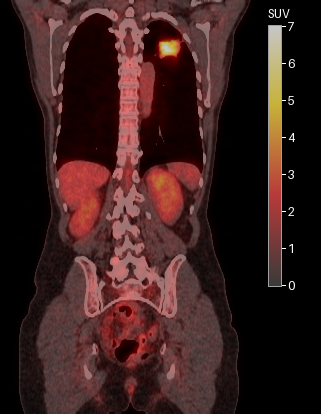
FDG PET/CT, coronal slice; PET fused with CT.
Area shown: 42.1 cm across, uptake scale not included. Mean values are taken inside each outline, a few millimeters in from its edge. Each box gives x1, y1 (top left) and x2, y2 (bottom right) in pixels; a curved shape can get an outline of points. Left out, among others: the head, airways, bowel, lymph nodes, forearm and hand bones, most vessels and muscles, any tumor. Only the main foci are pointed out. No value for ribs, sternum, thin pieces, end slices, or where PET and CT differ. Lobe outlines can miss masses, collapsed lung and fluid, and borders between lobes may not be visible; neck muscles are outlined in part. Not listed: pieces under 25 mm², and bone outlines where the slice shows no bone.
The plane lies in the back part of the trunk.
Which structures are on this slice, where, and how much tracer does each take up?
Left kidney, x1=146 y1=169 x2=183 y2=224, SUVmean 2.7, above the liver. Right kidney, x1=69 y1=197 x2=98 y2=235, SUVmean 2.7, above the liver. The liver is at x1=59 y1=161 x2=108 y2=209, SUVmean 2.3. Left lower lobe, x1=140 y1=54 x2=202 y2=173, SUVmean 0.5, well below the liver. Right lower lobe x1=57 y1=62 x2=118 y2=171: SUVmean 0.5, well below the liver. The left upper lobe is at x1=143 y1=21 x2=180 y2=57 and x1=178 y1=43 x2=193 y2=66, SUVmean 0.5, well below the liver. Right upper lobe x1=63 y1=13 x2=116 y2=83: SUVmean 0.4, well below the liver. The spleen is at x1=167 y1=161 x2=199 y2=188, SUVmean 1.8, below the liver. The aorta is at x1=140 y1=62 x2=155 y2=119, SUVmean 1.8, below the liver. Left deep back muscles x1=134 y1=217 x2=161 y2=259 and x1=135 y1=0 x2=151 y2=21: SUVmean 0.8. Right deep back muscles x1=99 y1=236 x2=119 y2=263 and x1=109 y1=0 x2=127 y2=18: SUVmean 0.9. The left gluteus maximus is at x1=162 y1=296 x2=220 y2=413, SUVmean 0.5. Right gluteus maximus, x1=38 y1=296 x2=100 y2=413, SUVmean 0.5. Left gluteus medius, x1=177 y1=262 x2=199 y2=319, SUVmean 0.5. Right gluteus medius, x1=64 y1=262 x2=84 y2=321, SUVmean 0.6. The left ilium is at x1=161 y1=255 x2=185 y2=316, SUVmean 1.3. The left ischium is at x1=167 y1=363 x2=173 y2=379. The left hip bone is at x1=160 y1=343 x2=165 y2=353. Right ilium, x1=74 y1=257 x2=99 y2=316, SUVmean 1.4. The right ischium is at x1=84 y1=363 x2=91 y2=377. Right hip bone at x1=92 y1=343 x2=94 y2=353. The sacrum is at x1=98 y1=268 x2=164 y2=312, SUVmean 1.4. Left clavicle at x1=191 y1=0 x2=204 y2=5. The right clavicle is at x1=60 y1=0 x2=69 y2=3. Left scapula outline 206,19 209,22 209,106 204,104 204,99 207,95 207,43 204,32 196,27 196,22 203,22 and x1=211 y1=0 x2=222 y2=3: SUVmean 0.7. Right scapula outline 50,17 52,19 60,19 61,21 53,30 50,41 51,78 55,90 54,95 51,91 49,61 50,30 48,21: SUVmean 0.8. Vertebrae (parts of 17 levels), x1=129 y1=0 x2=132 y2=3 and x1=125 y1=7 x2=133 y2=16 and x1=110 y1=9 x2=117 y2=20 and x1=142 y1=13 x2=149 y2=20 and x1=119 y1=19 x2=136 y2=29 and x1=115 y1=30 x2=123 y2=38 and x1=132 y1=30 x2=141 y2=40 and x1=121 y1=41 x2=124 y2=51 and x1=134 y1=41 x2=138 y2=53 and x1=120 y1=56 x2=139 y2=70 and x1=119 y1=71 x2=138 y2=85 and x1=120 y1=86 x2=136 y2=98 and x1=119 y1=101 x2=138 y2=113 and x1=119 y1=116 x2=136 y2=130 and x1=118 y1=131 x2=138 y2=147 and x1=117 y1=148 x2=139 y2=164 and x1=117 y1=167 x2=122 y2=179 and x1=133 y1=170 x2=139 y2=181 and x1=113 y1=185 x2=144 y2=216 and x1=112 y1=206 x2=116 y2=216 and x1=134 y1=206 x2=138 y2=214 and x1=106 y1=214 x2=110 y2=218 and x1=146 y1=214 x2=149 y2=218 and x1=117 y1=215 x2=134 y2=237 and x1=112 y1=221 x2=117 y2=237 and x1=134 y1=227 x2=139 y2=235 and outline 124,236 127,236 129,243 134,247 137,244 142,244 142,246 139,246 136,252 135,249 132,248 131,250 121,250 120,254 118,252 117,254 117,249 120,249 123,246 and x1=139 y1=245 x2=143 y2=250 and x1=114 y1=247 x2=116 y2=254 and x1=112 y1=253 x2=143 y2=269, SUVmean 1.7. The right ribs are at x1=81 y1=9 x2=109 y2=20 and x1=68 y1=26 x2=75 y2=35 and x1=109 y1=28 x2=114 y2=33 and x1=115 y1=41 x2=119 y2=48 and x1=62 y1=43 x2=67 y2=51 and x1=117 y1=52 x2=120 y2=63 and x1=60 y1=62 x2=63 y2=72 and x1=118 y1=67 x2=119 y2=74 and x1=59 y1=84 x2=61 y2=93 and x1=59 y1=103 x2=61 y2=113 and x1=57 y1=126 x2=59 y2=136 and x1=53 y1=152 x2=55 y2=162 and x1=113 y1=169 x2=116 y2=177 and x1=55 y1=178 x2=58 y2=186 and x1=63 y1=204 x2=65 y2=211. Left ribs at x1=152 y1=13 x2=176 y2=23 and x1=143 y1=28 x2=147 y2=33 and x1=184 y1=34 x2=189 y2=42 and x1=139 y1=41 x2=142 y2=48 and x1=192 y1=52 x2=195 y2=61 and x1=138 y1=54 x2=141 y2=63 and x1=196 y1=73 x2=200 y2=81 and x1=196 y1=90 x2=200 y2=100 and x1=198 y1=107 x2=200 y2=117 and x1=200 y1=127 x2=202 y2=138 and x1=203 y1=154 x2=204 y2=162 and x1=200 y1=178 x2=202 y2=184 and x1=190 y1=206 x2=192 y2=213.
A focus of increased uptake lies in the chest, left of the midline, next to the left upper lobe, at x1=159 y1=39 x2=177 y2=55; peak above SUV 7, the top of the scale.